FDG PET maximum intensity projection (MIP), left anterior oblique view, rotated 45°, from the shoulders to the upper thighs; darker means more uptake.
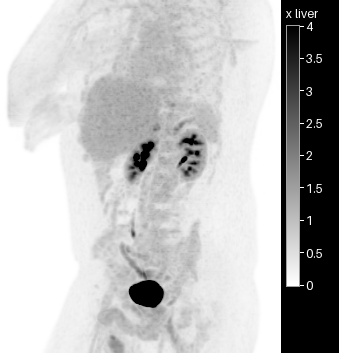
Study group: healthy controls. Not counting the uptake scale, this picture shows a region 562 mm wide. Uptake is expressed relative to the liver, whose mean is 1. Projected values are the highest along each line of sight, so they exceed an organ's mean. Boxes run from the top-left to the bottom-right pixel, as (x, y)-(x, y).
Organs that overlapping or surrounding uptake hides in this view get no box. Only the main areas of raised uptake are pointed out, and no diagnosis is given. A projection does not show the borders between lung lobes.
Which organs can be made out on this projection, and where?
Liver (75, 75)-(176, 171): projected value about 1.2 x the liver's mean. The spleen is at (184, 96)-(221, 148), projected value about 0.9 x the liver's mean. Left kidney, (172, 126)-(210, 184), peak above 4 times the liver's mean, the top of the scale. The right kidney is at (120, 135)-(162, 189), peak above 4 times the liver's mean, the top of the scale. Urinary bladder (127, 277)-(166, 308): peak above 4 times the liver's mean, the top of the scale.
Further increased uptake at (135, 268)-(142, 277) and (143, 271)-(147, 279) (highest among them: peak uptake 2.8 times the liver's mean) lies outside the named organs, though on this projection it may overlap them.